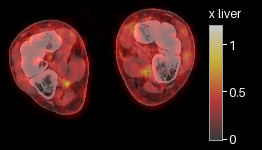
18F-FDG PET/CT, axial view; fused image.
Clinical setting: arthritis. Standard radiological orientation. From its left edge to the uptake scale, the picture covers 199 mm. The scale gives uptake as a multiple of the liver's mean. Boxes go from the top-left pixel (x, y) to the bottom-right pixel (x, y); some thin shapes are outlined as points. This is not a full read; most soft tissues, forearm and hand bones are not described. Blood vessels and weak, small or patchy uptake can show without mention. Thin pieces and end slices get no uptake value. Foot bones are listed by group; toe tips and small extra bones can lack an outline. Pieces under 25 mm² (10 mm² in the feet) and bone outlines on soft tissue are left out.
Ankle or foot level.
Left tarsal bones (134, 21) to (180, 82): about 0.2 x liver. Right tarsal bones (20, 31) to (61, 98): about 0.2 x liver.